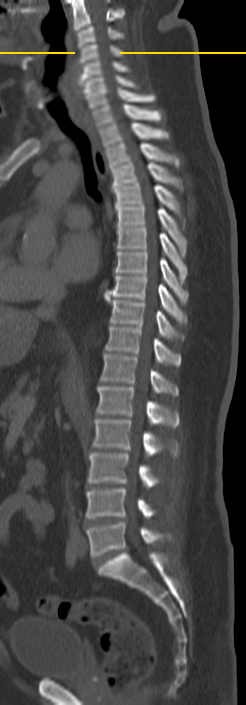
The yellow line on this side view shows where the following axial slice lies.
The line runs through the body of C4.
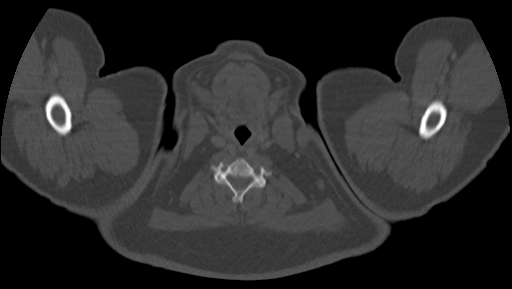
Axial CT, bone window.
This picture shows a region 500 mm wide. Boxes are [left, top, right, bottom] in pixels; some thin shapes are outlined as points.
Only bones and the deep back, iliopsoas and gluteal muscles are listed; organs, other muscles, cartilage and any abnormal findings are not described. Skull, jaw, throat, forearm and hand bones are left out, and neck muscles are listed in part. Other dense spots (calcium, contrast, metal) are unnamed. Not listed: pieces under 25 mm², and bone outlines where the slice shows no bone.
| Structure | Location |
|---|---|
| C4 vertebra | outline 237,159 245,160 257,176 261,166 271,173 263,176 265,184 262,187 249,187 242,201 234,201 234,191 227,184 215,181 212,169 212,165 222,162 220,170 223,173 |
| left humerus | [419, 99, 446, 139] |
| right humerus | [45, 92, 71, 135] |